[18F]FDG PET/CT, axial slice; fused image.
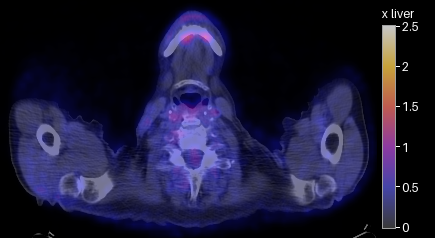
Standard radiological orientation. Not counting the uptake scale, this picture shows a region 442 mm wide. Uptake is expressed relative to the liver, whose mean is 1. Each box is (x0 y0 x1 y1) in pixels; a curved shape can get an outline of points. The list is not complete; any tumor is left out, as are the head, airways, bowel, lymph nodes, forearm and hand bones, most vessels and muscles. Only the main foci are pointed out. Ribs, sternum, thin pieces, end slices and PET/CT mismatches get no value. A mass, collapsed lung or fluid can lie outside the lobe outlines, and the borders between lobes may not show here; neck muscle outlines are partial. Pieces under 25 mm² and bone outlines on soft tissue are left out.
The slice passes through the thoracic inlet.
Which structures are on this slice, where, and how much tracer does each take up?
The left deep back muscles are at (201 172 222 200), mean uptake 0.4 times the liver's. Right deep back muscles, (163 169 187 200), mean uptake 0.5 times the liver's. Left clavicle: (292 177 313 199). The right clavicle is at (81 174 112 201). Left humerus, (321 124 342 163), mean uptake 0.2 times the liver's. Right humerus (37 124 59 155): mean uptake 0.2 times the liver's. Left scapula: (326 176 334 188) and (314 184 322 193). The right scapula is at (60 175 80 194). Vertebrae (parts of four levels) (182 115 199 125) and (175 126 209 143) and (180 140 221 158) and (163 145 183 163) and outline 208,158 225,158 229,167 207,169 194,199 191,198 191,186 183,164 176,164 169,170 157,168 160,164 173,166 172,162 183,162 188,169 194,170: mean uptake 0.4 times the liver's.